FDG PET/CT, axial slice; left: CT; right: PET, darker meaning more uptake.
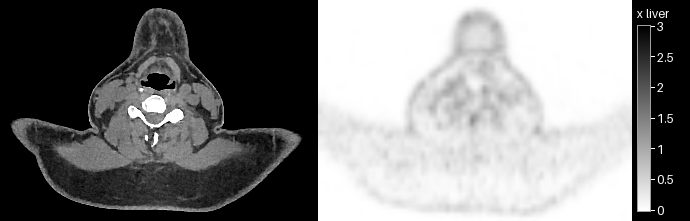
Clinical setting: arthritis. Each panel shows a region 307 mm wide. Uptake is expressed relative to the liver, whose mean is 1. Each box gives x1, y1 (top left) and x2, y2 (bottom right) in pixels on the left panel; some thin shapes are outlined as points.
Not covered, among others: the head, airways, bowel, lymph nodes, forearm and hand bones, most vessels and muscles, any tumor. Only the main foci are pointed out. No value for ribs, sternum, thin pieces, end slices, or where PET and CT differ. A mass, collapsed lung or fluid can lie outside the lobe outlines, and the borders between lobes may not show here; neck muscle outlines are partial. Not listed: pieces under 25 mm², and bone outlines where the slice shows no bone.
Level of the middle cervical spine.
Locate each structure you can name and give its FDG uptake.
Cervical vertebrae (parts of two levels): x1=148 y1=95 x2=163 y2=102 and x1=141 y1=100 x2=149 y2=110 and x1=159 y1=103 x2=167 y2=111 and outline 128,106 140,109 144,119 151,125 161,123 168,112 176,109 181,111 181,117 175,124 168,122 155,133 150,133 138,117 128,116